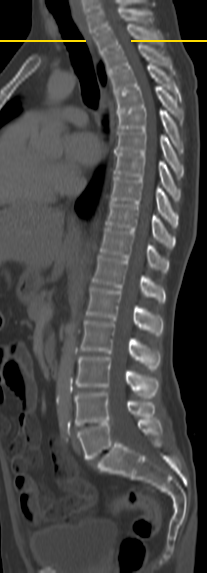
Sagittal CT along the spine; the yellow line, broken over the vertebra, marks the level of the next picture.
The slice is at T2.
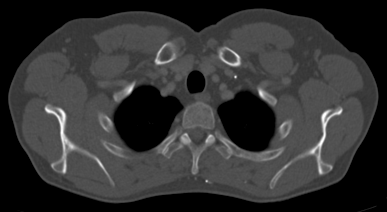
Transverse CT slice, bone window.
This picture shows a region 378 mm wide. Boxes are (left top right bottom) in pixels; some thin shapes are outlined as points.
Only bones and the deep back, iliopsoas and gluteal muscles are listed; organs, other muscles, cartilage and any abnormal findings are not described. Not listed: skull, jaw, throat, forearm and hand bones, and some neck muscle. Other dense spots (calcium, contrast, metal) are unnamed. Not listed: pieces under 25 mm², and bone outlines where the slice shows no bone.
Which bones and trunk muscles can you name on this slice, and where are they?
[{"structure": "T2 vertebra", "location": "(182 102 213 128) and (190 143 210 173)"}, {"structure": "part of T3", "location": "(164 132 190 156) and (216 146 230 158) and (205 134 213 142)"}, {"structure": "left 1st rib", "location": "(257 88 277 105)"}, {"structure": "left 2nd rib", "location": "(279 120 290 138)"}, {"structure": "left 3rd rib", "location": "outline 216,130 244,151 283,150 277,156 263,161 237,156 216,137"}, {"structure": "right 1st rib", "location": "(113 82 133 101)"}, {"structure": "right 2nd rib", "location": "(99 114 112 131)"}, {"structure": "right 3rd rib", "location": "(154 128 181 151) and (102 142 126 158)"}, {"structure": "left clavicle", "location": "(218 47 241 66)"}, {"structure": "right clavicle", "location": "(154 42 177 64)"}, {"structure": "left scapula", "location": "outline 336,107 341,107 342,111 327,123 321,153 331,169 320,174 312,156 302,157 290,164 271,187 276,172 318,139 322,112"}, {"structure": "right scapula", "location": "outline 48,104 65,111 68,135 96,155 105,171 95,160 77,151 68,155 64,173 51,166 60,157 61,143 58,121 44,109"}, {"structure": "left deep back muscles", "location": "(201 151 229 173)"}, {"structure": "right deep back muscles", "location": "(159 149 190 172)"}]